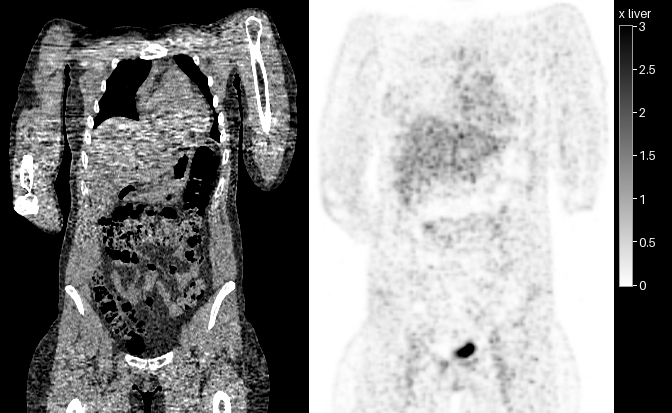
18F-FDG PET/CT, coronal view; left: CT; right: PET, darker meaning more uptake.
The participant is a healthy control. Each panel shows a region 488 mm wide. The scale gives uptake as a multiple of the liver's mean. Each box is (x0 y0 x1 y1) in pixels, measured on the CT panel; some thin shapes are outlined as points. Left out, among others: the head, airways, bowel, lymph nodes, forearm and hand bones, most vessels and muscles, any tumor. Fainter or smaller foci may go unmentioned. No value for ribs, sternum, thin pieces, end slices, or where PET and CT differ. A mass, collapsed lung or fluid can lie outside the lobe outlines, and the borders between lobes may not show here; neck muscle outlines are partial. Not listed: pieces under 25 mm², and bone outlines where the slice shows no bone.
The plane lies in the front part of the trunk.
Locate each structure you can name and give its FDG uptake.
Gallbladder (103 195 117 217): mean uptake 0.3 times the liver's. The liver is at (87 119 200 220), mean uptake on this slice 1.0 times the whole liver's mean. Right middle lobe (94 83 139 126): mean uptake 0.3 times the liver's. The left upper lobe is at outline 180,56 190,59 198,71 206,78 207,87 212,97 212,109 199,90 199,86 190,80 175,62 174,57 and (210 114 219 141), mean uptake 0.2 times the liver's. Right upper lobe, (107 60 150 84), mean uptake 0.2 times the liver's. The pancreas is at (149 182 165 192). Stomach, (163 151 193 204) and (126 190 158 203), mean uptake 0.3 times the liver's. The myocardium is at (181 92 209 131). Right atrium at (138 79 150 94). Left ventricle, (188 101 206 129), mean uptake 0.7 times the liver's. The right ventricle is at (144 72 192 132), mean uptake 0.8 times the liver's. Left external iliac or femoral artery: (182 325 187 333). The right external iliac or femoral artery is at (99 331 107 362). Left external iliac or femoral vein at (179 331 187 356). The right external iliac or femoral vein is at (103 340 111 361). Left gluteus medius, (221 297 238 339), mean uptake 0.2 times the liver's. Left gluteus minimus (216 300 228 330): mean uptake 0.3 times the liver's. The right gluteus minimus is at (70 300 75 317). Left iliopsoas, (188 291 217 368), mean uptake 0.3 times the liver's. The right iliopsoas is at (82 306 103 356), mean uptake 0.2 times the liver's. The left ilium is at outline 229,281 234,284 234,288 220,300 213,324 209,329 211,310 215,305 221,287, mean uptake 0.6 times the liver's. Left pubic bone (148 353 172 370): mean uptake 0.9 times the liver's. Right ilium outline 66,286 72,286 78,294 81,307 83,308 83,314 79,311 70,294 66,292: mean uptake 0.7 times the liver's. The right pubic bone is at (125 354 145 368), mean uptake 0.9 times the liver's. Left femur, (213 390 230 412), mean uptake 0.3 times the liver's. Right femur, (66 398 81 412), mean uptake 0.2 times the liver's. The left humerus is at (245 16 270 132), mean uptake 0.2 times the liver's. The right humerus is at (20 154 37 207), mean uptake 0.3 times the liver's. The sternum is at (140 42 167 59). Right ribs at (112 59 117 68) and (101 81 105 90) and (95 101 98 112) and (88 117 93 126) and (85 132 89 144) and (82 152 86 167) and (81 183 86 194). Left ribs: (193 57 197 63) and (207 76 211 85) and (212 95 216 106) and (218 113 222 122) and (220 132 224 141) and (223 149 227 163) and (215 179 222 195).
There is increased uptake at (146 343 164 356) (peak over 3 x liver, where the scale ends).